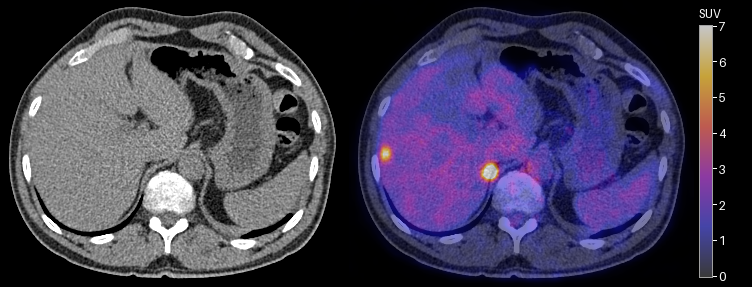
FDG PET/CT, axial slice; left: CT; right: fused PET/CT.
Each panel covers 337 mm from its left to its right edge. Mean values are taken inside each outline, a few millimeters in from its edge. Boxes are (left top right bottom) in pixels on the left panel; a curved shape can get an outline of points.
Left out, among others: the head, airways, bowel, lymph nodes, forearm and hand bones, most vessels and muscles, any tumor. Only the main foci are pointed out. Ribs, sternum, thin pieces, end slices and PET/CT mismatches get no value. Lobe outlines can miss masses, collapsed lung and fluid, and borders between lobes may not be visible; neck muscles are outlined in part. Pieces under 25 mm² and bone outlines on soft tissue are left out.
Abdomen.
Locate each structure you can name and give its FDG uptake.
Anatomy and uptake:
- Liver: (31 42 192 231); mean SUV 2.0
- Lower lobe of the left lung: (247 215 290 237)
- Lower lobe of the right lung: (104 221 127 232)
- Spleen: (224 151 307 229); mean SUV 1.9, similar to the liver
- Stomach with its contents: (148 44 275 189); mean SUV 1.1, below the liver
- Aorta: (177 155 203 178); mean SUV 2.0, similar to the liver
- IVC: (147 148 163 160)
- Portal or splenic vein: (137 124 146 129)
- Left paraspinal muscles: (173 232 236 264); mean SUV 0.7
- Right paraspinal muscles: (96 230 163 261); mean SUV 0.6
- Vertebrae (parts of two levels): (149 172 191 206) and (151 216 159 223) and (177 220 187 223) and outline 149,224 154,224 166,230 183,224 187,224 187,228 177,232 171,238 168,243 168,252 166,252 163,236 152,229
- Right ribs: (70 50 86 64) and (30 96 41 114) and (23 155 29 180) and (42 215 59 232) and (90 235 112 243)
- Left ribs: (276 64 300 84) and (313 110 320 130) and (310 156 316 180) and (284 210 303 231) and (231 241 255 247)
There is also increased uptake at (131 162 149 180) and (31 146 41 161) (brightest of these: peak above the display maximum of SUV 7).